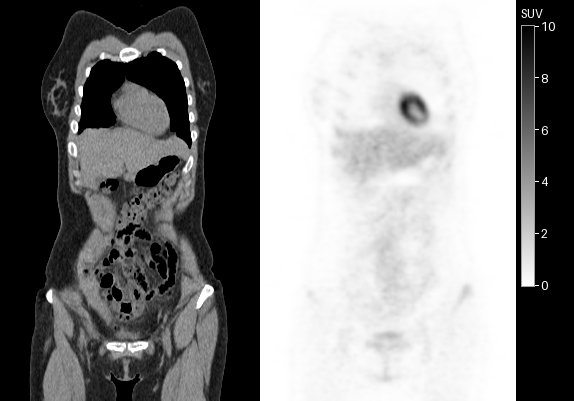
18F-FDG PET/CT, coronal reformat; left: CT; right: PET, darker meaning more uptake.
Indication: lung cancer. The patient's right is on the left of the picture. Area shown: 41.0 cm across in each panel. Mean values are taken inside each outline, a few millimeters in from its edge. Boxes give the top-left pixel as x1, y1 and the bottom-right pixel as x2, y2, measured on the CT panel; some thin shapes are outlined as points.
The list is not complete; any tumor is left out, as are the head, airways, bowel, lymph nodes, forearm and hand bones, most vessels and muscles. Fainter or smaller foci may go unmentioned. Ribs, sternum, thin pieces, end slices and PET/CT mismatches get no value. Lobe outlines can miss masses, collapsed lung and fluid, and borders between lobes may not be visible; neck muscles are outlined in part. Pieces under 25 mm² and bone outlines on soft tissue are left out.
The plane lies in the front part of the trunk.
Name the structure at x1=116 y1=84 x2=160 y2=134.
Right ventricle, SUVmean 1.7.
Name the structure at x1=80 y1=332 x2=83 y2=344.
Right external iliac or femoral artery.
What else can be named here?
Left upper lobe: x1=124 y1=54 x2=187 y2=132; SUVmean 0.4
Left iliopsoas: x1=174 y1=294 x2=198 y2=346; SUVmean 0.5
Left lower lobe: x1=176 y1=131 x2=189 y2=147
Liver: x1=77 y1=129 x2=184 y2=185; SUVmean 2.3
Right upper lobe: x1=84 y1=60 x2=123 y2=89; SUVmean 0.4
Gallbladder: x1=94 y1=176 x2=102 y2=181
Left external iliac or femoral artery: x1=166 y1=328 x2=170 y2=349
Stomach: x1=124 y1=156 x2=179 y2=185; SUVmean 0.7
Right ilium: x1=46 y1=290 x2=51 y2=301
Left femoral vein: x1=162 y1=335 x2=165 y2=344
Sternum: x1=119 y1=47 x2=137 y2=61
Left ilium: x1=197 y1=285 x2=212 y2=306; SUVmean 1.6
Myocardium: outline 148,96 160,97 167,107 170,123 163,130 166,125 166,116 161,105 156,100 151,100 148,107 151,119 156,126 150,123 144,113 143,105; peak SUV 9.1 in this picture
Left ventricle: x1=149 y1=101 x2=165 y2=128; SUVmean 4.0
Right pubic bone near the pubic tubercle: x1=107 y1=343 x2=123 y2=351; SUVmean 1.8
Left pubic bone near the pubic tubercle: x1=128 y1=341 x2=146 y2=351; SUVmean 1.6
Right iliopsoas: x1=59 y1=309 x2=72 y2=334
Left ribs: x1=155 y1=49 x2=164 y2=55 and x1=175 y1=62 x2=180 y2=68 and x1=183 y1=79 x2=187 y2=87 and x1=187 y1=96 x2=190 y2=104 and x1=188 y1=112 x2=193 y2=123 and x1=190 y1=133 x2=195 y2=141 and x1=183 y1=157 x2=191 y2=171
Right ribs: x1=100 y1=54 x2=102 y2=59 and x1=86 y1=67 x2=90 y2=76 and x1=79 y1=86 x2=83 y2=96 and x1=76 y1=107 x2=80 y2=115 and x1=71 y1=122 x2=78 y2=132 and x1=69 y1=144 x2=76 y2=156
Right middle lobe: x1=79 y1=84 x2=117 y2=128; SUVmean 0.4